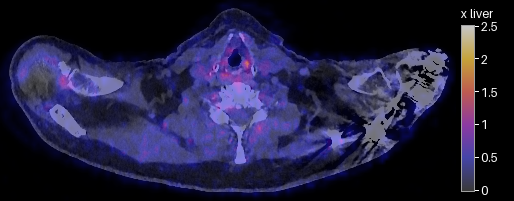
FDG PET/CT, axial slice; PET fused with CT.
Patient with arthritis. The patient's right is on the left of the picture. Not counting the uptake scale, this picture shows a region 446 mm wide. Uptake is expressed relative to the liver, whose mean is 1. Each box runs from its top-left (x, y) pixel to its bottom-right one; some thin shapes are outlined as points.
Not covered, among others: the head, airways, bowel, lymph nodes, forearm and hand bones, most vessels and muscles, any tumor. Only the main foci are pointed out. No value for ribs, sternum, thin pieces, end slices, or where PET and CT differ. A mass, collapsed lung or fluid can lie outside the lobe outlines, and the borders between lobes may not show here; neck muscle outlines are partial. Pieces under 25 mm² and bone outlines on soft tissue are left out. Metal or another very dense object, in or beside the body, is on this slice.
The slice passes through the lower neck.
Outlined structures:
Left paraspinal muscles (part): (247, 122) to (275, 153); about 0.5 x liver
Right paraspinal muscles (part): (196, 124) to (231, 153); about 0.4 x liver
Left clavicle: (345, 70) to (390, 94); about 0.2 x liver
Right clavicle: (68, 72) to (127, 94); about 0.4 x liver
Right humerus: (30, 52) to (55, 83)
Right scapula: (51, 106) to (84, 137) and (51, 63) to (69, 91); about 0.4 x liver
Cervical vertebrae (parts of three levels): (230, 84) to (245, 88) and (217, 87) to (261, 109) and outline (208, 106) (224, 113) (233, 126) (247, 126) (241, 139) (244, 163) (234, 161) (237, 138) (233, 130) (227, 122) (214, 122) (205, 111) and (253, 109) to (268, 120); about 0.5 x liver